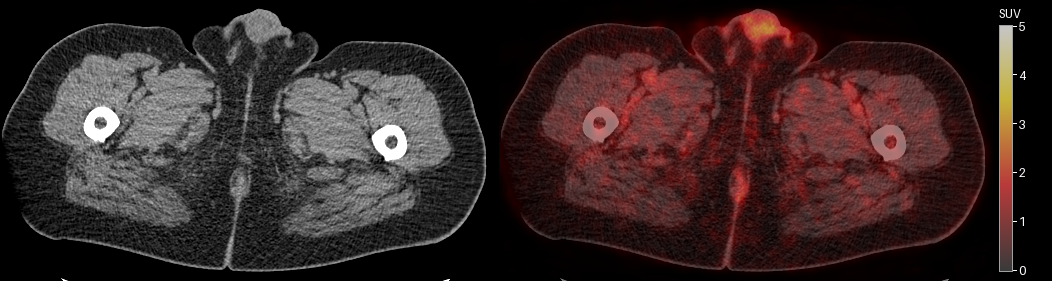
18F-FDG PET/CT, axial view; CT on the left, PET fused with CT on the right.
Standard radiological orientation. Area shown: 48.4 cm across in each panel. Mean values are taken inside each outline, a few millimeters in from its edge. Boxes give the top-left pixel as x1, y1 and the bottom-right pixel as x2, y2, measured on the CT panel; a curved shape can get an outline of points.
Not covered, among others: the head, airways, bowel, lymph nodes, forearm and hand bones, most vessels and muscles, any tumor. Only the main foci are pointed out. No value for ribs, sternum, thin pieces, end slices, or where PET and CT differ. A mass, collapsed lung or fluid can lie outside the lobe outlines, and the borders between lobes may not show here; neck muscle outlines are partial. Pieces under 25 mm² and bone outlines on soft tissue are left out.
Level of the upper thighs, below the pelvic bones.
[{"structure": "left gluteus maximus", "location": "x1=291 y1=174 x2=408 y2=233", "uptake": "SUVmean 0.6"}, {"structure": "right gluteus maximus", "location": "x1=74 y1=157 x2=183 y2=222", "uptake": "SUVmean 0.6"}, {"structure": "left femur", "location": "x1=372 y1=124 x2=406 y2=160", "uptake": "SUVmean 0.9"}, {"structure": "right femur", "location": "x1=83 y1=106 x2=118 y2=141", "uptake": "SUVmean 0.9"}]